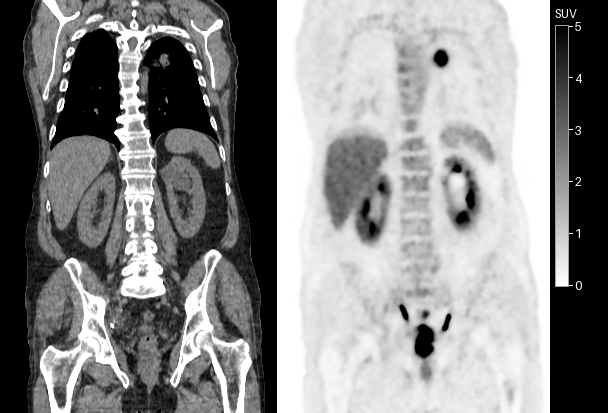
PET/CT with FDG, coronal slice; left: CT; right: PET, darker meaning more uptake.
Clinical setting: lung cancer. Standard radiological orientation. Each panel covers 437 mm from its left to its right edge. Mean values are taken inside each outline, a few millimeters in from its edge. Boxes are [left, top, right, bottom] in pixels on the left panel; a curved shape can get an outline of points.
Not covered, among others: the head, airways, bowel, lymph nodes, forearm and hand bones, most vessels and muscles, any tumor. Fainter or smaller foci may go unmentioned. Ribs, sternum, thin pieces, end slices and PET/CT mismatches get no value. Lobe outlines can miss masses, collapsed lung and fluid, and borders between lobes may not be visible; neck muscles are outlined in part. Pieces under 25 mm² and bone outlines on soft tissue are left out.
The plane lies in the back part of the trunk.
Left kidney, [163, 156, 205, 236], SUVmean 2.7. Right kidney [77, 172, 114, 247]: SUVmean 3.3. The liver is at [48, 135, 110, 229], SUVmean 2.9. The left lower lobe is at [144, 37, 217, 141], SUVmean 0.6. The right lower lobe is at [51, 49, 118, 148], SUVmean 0.7. Right upper lobe, [71, 30, 115, 73], SUVmean 0.5. The spleen is at [164, 128, 219, 168], SUVmean 1.7. The aorta is at [140, 67, 149, 94]. Left deep back muscles [137, 5, 157, 27]: SUVmean 0.7. Right deep back muscles [112, 2, 130, 25]: SUVmean 0.8. Left gluteus medius [216, 260, 248, 333]: SUVmean 0.7. Right gluteus medius, [35, 267, 68, 349], SUVmean 0.6. Left gluteus minimus [205, 283, 226, 335]: SUVmean 0.6. Right gluteus minimus outline 71,288 72,288 73,290 75,290 75,291 78,295 78,298 81,302 81,308 82,309 82,312 83,313 83,315 82,316 82,319 81,320 81,324 80,325 80,328 78,330 78,333 77,335 76,335 74,337 74,338 71,338 70,340 67,340 66,342 60,342 59,343 56,343 59,343 60,341 61,341 62,339 63,339 64,337 67,335 68,333 68,330 70,329 70,327 71,326 71,315 72,314 72,311 71,310 71,301 70,300 70,295 69,294 69,292: SUVmean 0.7. The left psoas is at [154, 190, 174, 261], SUVmean 0.6. The left iliacus is at [184, 264, 204, 292], SUVmean 0.5. Right psoas, [104, 190, 122, 263], SUVmean 0.6. Right iliopsoas [83, 267, 102, 294]: SUVmean 0.5. The left ilium, acetabulum and ischium are at outline 210,250 218,251 220,257 207,283 204,299 205,314 212,329 197,337 198,354 186,362 176,386 172,386 170,378 178,365 186,324 185,302 190,293 203,280 206,271 205,257, SUVmean 0.8. Right ilium, acetabulum and ischium outline 68,258 74,258 79,265 79,278 84,289 91,295 99,297 103,302 103,328 113,351 116,366 127,378 128,384 125,387 109,363 97,361 97,344 92,340 84,340 79,336 84,321 84,309 81,295 64,266: SUVmean 0.9. Sacrum, [121, 278, 164, 298], SUVmean 1.4. The left femur is at [195, 330, 250, 412], SUVmean 0.4. The right femur is at [40, 337, 99, 412], SUVmean 0.3. The left scapula is at outline 217,19 219,19 219,20 221,21 221,25 219,26 218,29 217,29 216,31 213,31 211,32 210,34 208,35 206,39 206,48 207,49 207,52 208,53 208,55 210,56 210,59 212,63 212,69 213,70 213,87 212,85 212,83 211,82 211,70 210,69 210,65 209,64 209,60 208,59 208,56 206,55 206,53 205,52 205,40 204,39 204,37 201,32 198,32 197,31 195,31 194,28 192,27 192,25 191,23 192,23 192,24 194,26 195,26 195,27 197,28 197,29 199,30 200,32 205,32 206,30 207,30 208,28 209,28 210,26 211,26 213,24 213,23 214,23 215,21 217,20, SUVmean 0.8. The right scapula is at outline 43,0 54,0 58,10 65,18 69,18 77,12 77,17 65,22 59,30 52,76 48,83 47,97 45,99 43,93 51,75 59,23 54,14 43,3, SUVmean 0.6. The vertebrae (parts of 17 levels) are at [131, 0, 137, 6] and [132, 11, 135, 17] and [130, 21, 137, 29] and [114, 21, 154, 39] and [119, 39, 142, 61] and [118, 60, 138, 76] and [118, 77, 136, 90] and [120, 90, 138, 104] and [121, 104, 141, 117] and [115, 118, 147, 134] and [117, 135, 152, 154] and [121, 155, 153, 173] and [123, 176, 153, 192] and [125, 195, 151, 213] and [142, 216, 153, 236] and [126, 218, 137, 236] and [125, 239, 156, 259] and [122, 260, 161, 278], SUVmean 1.9. Right ribs: [86, 16, 101, 24] and [101, 21, 113, 31] and [71, 30, 83, 41] and [117, 37, 121, 48] and [66, 47, 72, 57] and [62, 63, 69, 73] and [59, 79, 66, 90] and [57, 98, 63, 111] and [49, 127, 54, 140] and [43, 162, 47, 177] and [46, 202, 48, 212]. Left ribs at [157, 26, 188, 38] and [142, 40, 149, 48] and [186, 44, 194, 52] and [194, 60, 201, 69] and [198, 77, 205, 87] and [203, 95, 208, 106] and [211, 118, 216, 129] and [220, 146, 224, 159] and [226, 185, 229, 194].
On PET there is increased uptake at [175, 163, 183, 171], [178, 211, 191, 222] and [189, 188, 196, 208], in or next to the left kidney (highest among them: peak above SUV 5, the top of the scale). Increased uptake in or close to the right kidney lies at [84, 200, 91, 219], [92, 221, 100, 236] and [101, 183, 106, 191]; highest among them: peak above SUV 5, the top of the scale.
Focal uptake in the left lung field, in or next to the left lower lobe, at [156, 51, 170, 66]: peak above SUV 5, the top of the scale.
There is also increased uptake at [122, 306, 130, 319] (peak above SUV 5, the top of the scale), outside the named organs. Uptake is also increased at [138, 325, 155, 356] and [165, 315, 172, 329] (highest among them: peak above SUV 5, the top of the scale).